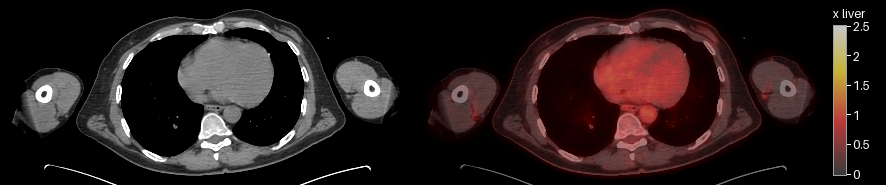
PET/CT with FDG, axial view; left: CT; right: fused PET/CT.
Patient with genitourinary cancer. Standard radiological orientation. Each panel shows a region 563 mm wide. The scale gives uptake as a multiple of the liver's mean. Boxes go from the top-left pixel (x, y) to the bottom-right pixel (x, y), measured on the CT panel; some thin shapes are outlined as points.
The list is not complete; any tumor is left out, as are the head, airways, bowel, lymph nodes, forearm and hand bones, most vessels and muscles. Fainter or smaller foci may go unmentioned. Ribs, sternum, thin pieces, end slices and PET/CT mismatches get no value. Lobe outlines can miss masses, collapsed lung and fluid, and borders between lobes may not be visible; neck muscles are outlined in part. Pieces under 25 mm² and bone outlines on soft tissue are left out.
Thoracic level.
Left lower lobe, (233, 61) to (302, 145), mean uptake 0.2 times the liver's. Right lower lobe (121, 70) to (202, 155): mean uptake 0.2 times the liver's. The right middle lobe is at (125, 36) to (205, 77), mean uptake 0.1 times the liver's. The left upper lobe is at outline (244, 28) (266, 33) (277, 42) (286, 44) (295, 60) (275, 69) (271, 55) (264, 46) (252, 39) (226, 33), mean uptake 0.1 times the liver's. Myocardium outline (251, 42) (257, 42) (267, 48) (273, 61) (274, 75) (272, 85) (265, 97) (253, 105) (243, 105) (237, 100) (255, 98) (266, 86) (268, 80) (268, 61) (261, 50) (256, 46) (246, 48) (232, 69) (222, 77) (220, 83) (216, 78) (236, 50): mean uptake 0.6 times the liver's. Left atrium: (214, 86) to (235, 100). Right atrium (177, 57) to (215, 100): mean uptake 0.9 times the liver's. Left ventricle, (221, 47) to (268, 100), mean uptake 0.8 times the liver's. Right ventricle, (195, 38) to (246, 78), mean uptake 0.8 times the liver's. Aorta (223, 105) to (241, 123): mean uptake 0.9 times the liver's. Left deep back muscles, (221, 147) to (255, 162), mean uptake 0.3 times the liver's. Right deep back muscles, (183, 149) to (213, 166), mean uptake 0.3 times the liver's. The left humerus is at (364, 80) to (379, 96), mean uptake 0.1 times the liver's. Right humerus, (36, 85) to (52, 102), mean uptake 0.1 times the liver's. The sternum is at (200, 24) to (217, 33). Vertebrae (parts of two levels) (201, 113) to (228, 137) and (201, 140) to (229, 150) and (214, 154) to (217, 159): mean uptake 0.6 times the liver's. Right ribs: (152, 34) to (160, 40) and (123, 54) to (132, 68) and (116, 86) to (121, 102) and (122, 118) to (129, 136) and (199, 134) to (202, 140) and (143, 150) to (165, 161). Left ribs: (259, 25) to (268, 31) and (288, 42) to (299, 54) and (302, 67) to (307, 81) and (301, 99) to (305, 114) and (227, 130) to (230, 135) and (272, 131) to (293, 149).